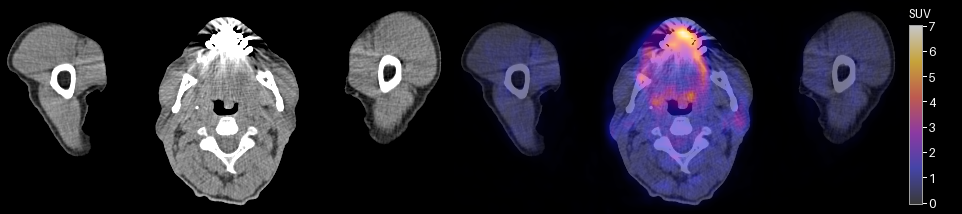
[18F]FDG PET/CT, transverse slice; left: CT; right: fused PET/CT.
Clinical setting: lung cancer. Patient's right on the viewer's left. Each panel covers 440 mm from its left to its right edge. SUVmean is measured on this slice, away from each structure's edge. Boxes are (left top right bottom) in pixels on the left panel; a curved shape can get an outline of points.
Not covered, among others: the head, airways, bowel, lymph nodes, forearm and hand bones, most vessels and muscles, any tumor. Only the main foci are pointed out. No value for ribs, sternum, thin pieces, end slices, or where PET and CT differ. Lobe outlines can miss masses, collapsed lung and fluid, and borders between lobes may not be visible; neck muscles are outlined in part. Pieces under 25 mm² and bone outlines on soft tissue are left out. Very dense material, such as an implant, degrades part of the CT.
Level of the upper cervical spine.
Left humerus (378 55 400 92): SUVmean 0.4. Right humerus (51 63 75 98): SUVmean 0.5. Cervical vertebra: (216 117 237 135) and outline 249,127 255,128 255,133 246,136 251,139 252,146 235,159 232,164 234,172 230,172 212,150 203,149 203,142 207,137 212,137 223,153 234,153 and (198 128 206 135).
An area of increased uptake lies at the level of the upper neck, over 4 cm in front of the spine, near the midline, covering (183 23 253 110); peak SUV 6.7 in this picture. There is a focus of increased uptake at the level of the upper neck, far left of the midline (peak SUV 2.7 in this picture), at (281 115 287 124).